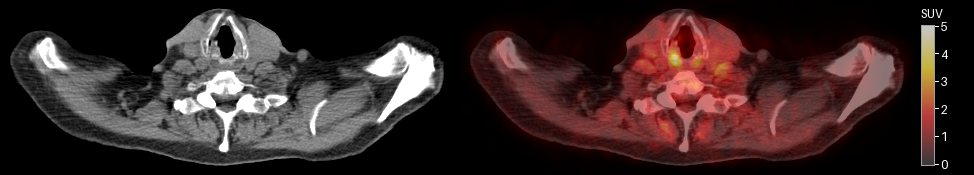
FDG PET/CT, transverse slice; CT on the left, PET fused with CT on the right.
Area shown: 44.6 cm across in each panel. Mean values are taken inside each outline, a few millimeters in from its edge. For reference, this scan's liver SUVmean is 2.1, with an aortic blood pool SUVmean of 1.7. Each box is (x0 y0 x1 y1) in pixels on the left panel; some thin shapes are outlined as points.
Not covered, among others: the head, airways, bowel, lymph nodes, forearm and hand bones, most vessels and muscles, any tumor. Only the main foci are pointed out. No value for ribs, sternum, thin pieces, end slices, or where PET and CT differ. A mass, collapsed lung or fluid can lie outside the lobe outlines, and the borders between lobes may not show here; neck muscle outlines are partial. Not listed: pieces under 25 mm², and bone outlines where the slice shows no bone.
The slice passes through the lower neck.
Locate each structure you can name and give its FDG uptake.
Left paraspinal muscles (part), (234 116 266 142), mean SUV 1.2. Right paraspinal muscles (part) (184 114 218 139): mean SUV 1.6. The left clavicle is at (365 45 409 75), mean SUV 0.9. The right clavicle is at (40 39 67 68). Left scapula outline 409,48 431,57 431,84 378,121 407,71: mean SUV 0.6. The right scapula is at (32 43 42 63). Vertebrae (parts of two levels), outline 227,71 233,72 245,85 252,85 244,85 235,93 210,91 206,98 213,107 197,99 200,92 207,90 206,84 195,90 187,88 188,83 209,82 219,72 and (207 96 215 105) and (237 96 267 113) and (180 99 201 113) and (219 112 235 150), mean SUV 1.9. Right rib at (174 100 182 108). The left rib is at (264 94 286 105).
Focal uptake in the lower neck, right of the midline, in front of the spine, at (209 50 219 65): SUV up to 4.6 here.